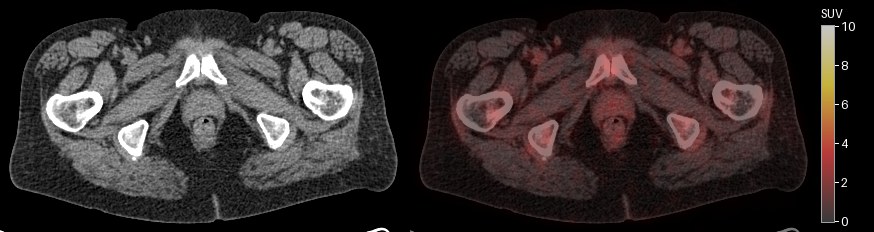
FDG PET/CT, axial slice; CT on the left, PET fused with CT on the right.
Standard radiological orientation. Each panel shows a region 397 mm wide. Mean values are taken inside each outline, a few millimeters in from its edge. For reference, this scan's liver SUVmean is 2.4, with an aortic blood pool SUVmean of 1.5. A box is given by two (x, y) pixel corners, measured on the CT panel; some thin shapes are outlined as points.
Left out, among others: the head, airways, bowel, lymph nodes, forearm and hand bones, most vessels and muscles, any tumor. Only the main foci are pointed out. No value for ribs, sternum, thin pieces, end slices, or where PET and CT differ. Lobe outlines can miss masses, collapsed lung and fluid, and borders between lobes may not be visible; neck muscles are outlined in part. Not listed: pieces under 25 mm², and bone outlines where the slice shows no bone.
Pelvis.
| Structure | Location | Uptake |
|---|---|---|
| left gluteus maximus | (245, 124)-(356, 187) | SUVmean 0.5 |
| right gluteus maximus | (55, 137)-(184, 197) | SUVmean 0.5 |
| left iliopsoas | (289, 59)-(307, 81) | SUVmean 0.9 |
| right iliopsoas | (94, 62)-(114, 90) | SUVmean 0.7 |
| left ischium | (257, 113)-(288, 147) | SUVmean 1.4 |
| left pubic body | (202, 53)-(227, 86) | SUVmean 1.5 |
| right ischium | (119, 121)-(148, 158) | SUVmean 1.4 |
| right pubic bone | (175, 54)-(199, 87) | SUVmean 1.9 |
| left femur | (302, 80)-(354, 120) | SUVmean 0.9 |
| right femur | (46, 90)-(102, 131) | SUVmean 1.0 |